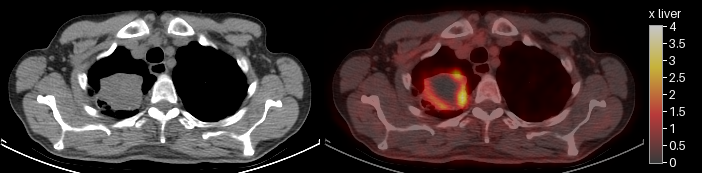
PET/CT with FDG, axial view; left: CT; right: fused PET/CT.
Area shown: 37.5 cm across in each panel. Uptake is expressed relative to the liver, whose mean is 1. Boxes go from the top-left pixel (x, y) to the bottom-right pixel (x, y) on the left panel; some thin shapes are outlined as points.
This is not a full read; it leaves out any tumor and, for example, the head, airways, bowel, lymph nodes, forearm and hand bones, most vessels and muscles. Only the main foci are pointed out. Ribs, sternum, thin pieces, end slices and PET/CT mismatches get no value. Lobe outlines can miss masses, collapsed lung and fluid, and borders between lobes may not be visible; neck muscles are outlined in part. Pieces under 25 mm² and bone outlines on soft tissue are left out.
The slice passes through the chest.
The upper lobe of the left lung is at (173, 42) to (246, 121), about 0.3 x liver. The upper lobe of the right lung is at outline (118, 47) (126, 49) (132, 59) (141, 60) (154, 77) (153, 82) (147, 89) (144, 76) (135, 66) (111, 68) (97, 73) (91, 93) (88, 73) (96, 63) (108, 58) and (104, 110) to (136, 117). Left paraspinal muscles (167, 120) to (188, 141): about 0.4 x liver. The right paraspinal muscles are at (133, 119) to (157, 140), about 0.4 x liver. The left clavicle is at (168, 19) to (194, 35), about 0.5 x liver. The right clavicle is at (116, 21) to (147, 38), about 0.4 x liver. Left scapula at outline (269, 99) (279, 101) (281, 105) (269, 107) (263, 120) (251, 131) (251, 154) (244, 152) (243, 142) (235, 137) (222, 133) (204, 137) (208, 132) (218, 131) (242, 135) (260, 120). The right scapula is at outline (40, 95) (53, 96) (61, 118) (70, 126) (80, 128) (100, 124) (107, 131) (99, 128) (67, 130) (63, 133) (62, 148) (56, 148) (54, 145) (63, 132) (52, 109) (37, 100). Vertebrae (parts of two levels), (151, 78) to (176, 102) and (149, 108) to (158, 112) and (168, 108) to (177, 113) and (149, 112) to (177, 141) and (180, 118) to (192, 128) and (136, 120) to (143, 126), about 0.8 x liver. Right ribs: (98, 43) to (115, 59) and (80, 74) to (86, 89) and (86, 106) to (96, 115) and (114, 111) to (144, 127). Left ribs at (199, 37) to (214, 47) and (238, 60) to (247, 72) and (248, 83) to (255, 96) and outline (180, 109) (197, 121) (206, 123) (220, 122) (243, 109) (244, 111) (232, 123) (200, 126) (198, 124) (194, 125).
Focal uptake in the chest, right of the midline, next to the upper lobe of the right lung, at (124, 68) to (144, 108): up to 3.4 x liver. Focal uptake in the chest, right of the midline, next to the upper lobe of the right lung, at (99, 80) to (125, 110): up to 2.2 x liver.